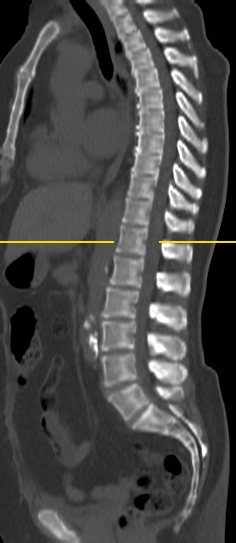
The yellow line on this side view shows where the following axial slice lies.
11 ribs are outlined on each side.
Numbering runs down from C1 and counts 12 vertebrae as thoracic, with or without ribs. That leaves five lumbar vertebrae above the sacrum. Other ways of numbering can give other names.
Level: T12.
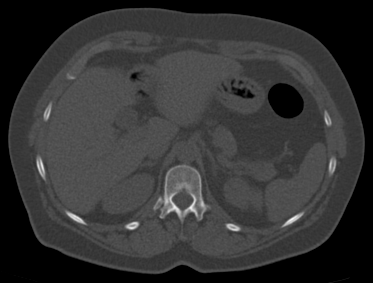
CT, axial slice, bone window.
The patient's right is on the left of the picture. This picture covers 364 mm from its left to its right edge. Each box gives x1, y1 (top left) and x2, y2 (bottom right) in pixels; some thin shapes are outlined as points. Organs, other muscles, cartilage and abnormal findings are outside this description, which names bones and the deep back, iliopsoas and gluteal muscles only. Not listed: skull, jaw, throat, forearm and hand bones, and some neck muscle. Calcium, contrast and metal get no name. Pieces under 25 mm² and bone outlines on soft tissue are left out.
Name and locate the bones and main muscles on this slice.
| Structure | Location |
|---|---|
| T12 vertebra | x1=160 y1=166 x2=207 y2=220 |
| left 8th rib | x1=325 y1=110 x2=330 y2=126 |
| left 9th rib | x1=328 y1=158 x2=335 y2=175 |
| left 10th rib | x1=280 y1=212 x2=302 y2=228 |
| left 11th rib | x1=226 y1=224 x2=239 y2=231 |
| right 8th rib | x1=43 y1=104 x2=50 y2=122 |
| right 9th rib | x1=37 y1=156 x2=45 y2=180 |
| right 10th rib | x1=66 y1=212 x2=87 y2=225 |
| right 11th rib | x1=126 y1=221 x2=139 y2=228 |
| left deep back muscles | x1=188 y1=216 x2=250 y2=254 |
| right deep back muscles | x1=109 y1=220 x2=178 y2=254 |